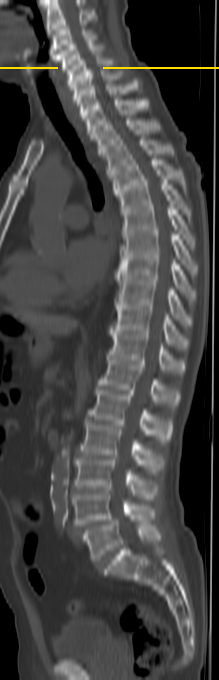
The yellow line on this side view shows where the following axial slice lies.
The line runs through the body of C5.
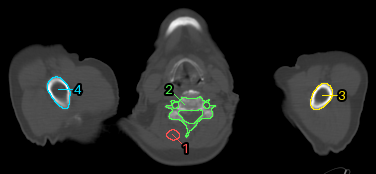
Axial CT, bone window.
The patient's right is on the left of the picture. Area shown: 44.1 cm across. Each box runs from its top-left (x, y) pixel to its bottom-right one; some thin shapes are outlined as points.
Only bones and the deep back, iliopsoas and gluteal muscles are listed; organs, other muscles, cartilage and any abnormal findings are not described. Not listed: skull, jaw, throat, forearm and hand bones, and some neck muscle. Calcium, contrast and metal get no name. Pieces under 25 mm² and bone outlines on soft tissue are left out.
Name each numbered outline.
1: right deep back muscles (part)
2: C5 vertebra
3: left humerus
4: right humerus
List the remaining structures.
Part of C4: (185, 90) to (197, 94)
Left deep back muscles (part): (198, 128) to (206, 137)